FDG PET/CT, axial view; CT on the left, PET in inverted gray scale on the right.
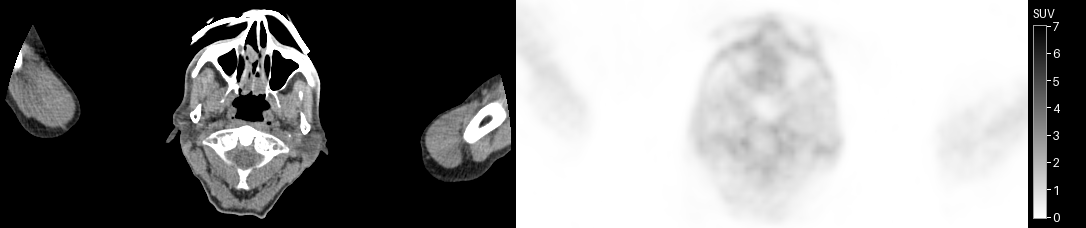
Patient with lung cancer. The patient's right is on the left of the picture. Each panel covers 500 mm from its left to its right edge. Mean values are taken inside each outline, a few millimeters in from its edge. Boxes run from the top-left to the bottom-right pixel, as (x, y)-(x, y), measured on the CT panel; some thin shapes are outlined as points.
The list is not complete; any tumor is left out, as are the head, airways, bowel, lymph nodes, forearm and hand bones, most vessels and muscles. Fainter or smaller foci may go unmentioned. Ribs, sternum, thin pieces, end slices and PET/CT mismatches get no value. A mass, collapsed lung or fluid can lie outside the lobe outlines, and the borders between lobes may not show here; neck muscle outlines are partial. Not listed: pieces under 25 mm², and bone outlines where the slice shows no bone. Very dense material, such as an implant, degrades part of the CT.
Level of the upper cervical spine.
The left humerus is at (463, 103)-(505, 142), SUVmean 0.7. Right humerus: (17, 58)-(21, 66). The cervical vertebrae (parts of two levels) are at outline (241, 127) (276, 137) (288, 148) (287, 152) (277, 153) (260, 166) (266, 156) (255, 149) (257, 137) (253, 133) (238, 133) (234, 146) (224, 150) (222, 155) (203, 143) (217, 131) and (240, 133)-(251, 144) and (238, 171)-(248, 189), SUVmean 1.7.